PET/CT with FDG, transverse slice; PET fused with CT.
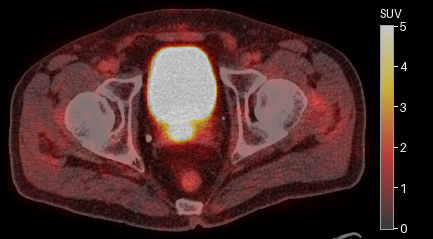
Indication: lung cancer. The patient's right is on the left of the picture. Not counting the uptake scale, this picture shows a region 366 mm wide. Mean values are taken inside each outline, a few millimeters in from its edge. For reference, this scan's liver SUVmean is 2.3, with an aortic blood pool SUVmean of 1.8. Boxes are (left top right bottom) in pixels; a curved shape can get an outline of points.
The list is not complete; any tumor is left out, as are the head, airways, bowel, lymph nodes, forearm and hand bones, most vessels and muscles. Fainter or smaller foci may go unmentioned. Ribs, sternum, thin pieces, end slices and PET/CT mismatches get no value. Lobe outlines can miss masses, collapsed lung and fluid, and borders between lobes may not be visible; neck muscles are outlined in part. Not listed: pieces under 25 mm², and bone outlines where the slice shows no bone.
Pelvic level.
Urinary bladder (149 46 216 124): peak above SUV 5, the top of the scale. The left external iliac or femoral artery is at (254 51 262 61). Right external iliac or femoral artery: (98 60 108 70). The left external iliac or femoral vein is at (240 53 251 65). The right external iliac or femoral vein is at (109 60 119 72). Left gluteus maximus outline 335,137 345,137 348,142 347,159 340,172 280,182 237,204 218,205 218,197 241,174 302,153: SUVmean 0.6. Right gluteus maximus, (27 162 162 213), SUVmean 0.6. The left gluteus medius is at (324 128 336 138). Right gluteus medius, (18 111 56 162), SUVmean 0.9. The left gluteus minimus is at (311 89 325 125). Right gluteus minimus at outline 46,123 51,123 59,135 74,146 77,152 58,147 50,141 44,132. Left iliopsoas, (263 49 299 75), SUVmean 0.7. The right iliopsoas is at (61 63 99 84), SUVmean 0.6. The left hip bone around the acetabulum is at (220 66 285 161), SUVmean 0.5. Right hip bone around the acetabulum, (83 74 142 165), SUVmean 0.6. Coccyx or lowest sacrum, (175 199 202 213), SUVmean 0.6. Left femur, (255 78 306 130), SUVmean 0.4. Right femur (65 91 114 141): SUVmean 0.3.
On PET there is increased uptake at (147 47 215 140), in or next to the urinary bladder (peak above SUV 5, the top of the scale).